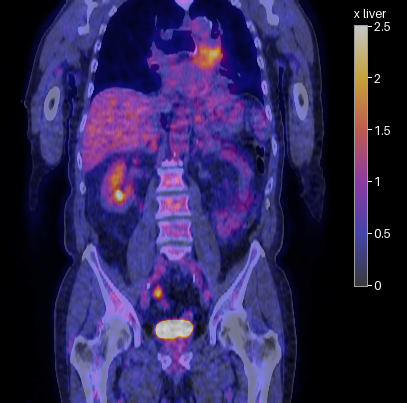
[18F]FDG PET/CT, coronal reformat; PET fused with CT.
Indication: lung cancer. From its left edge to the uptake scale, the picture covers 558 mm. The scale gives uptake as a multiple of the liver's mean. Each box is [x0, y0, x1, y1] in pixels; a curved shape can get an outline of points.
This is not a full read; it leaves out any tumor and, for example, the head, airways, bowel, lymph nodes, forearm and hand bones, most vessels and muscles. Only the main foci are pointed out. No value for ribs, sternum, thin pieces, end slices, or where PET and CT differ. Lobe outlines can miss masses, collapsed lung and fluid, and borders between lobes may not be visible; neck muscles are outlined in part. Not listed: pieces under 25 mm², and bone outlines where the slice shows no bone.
The plane lies in the middle of the trunk.
Left adrenal gland at [193, 144, 201, 152]. Right adrenal gland: [144, 141, 154, 155]. Urinary bladder [152, 325, 192, 340]: peak over 2.5 x liver, where the scale ends. The right kidney is at [100, 159, 132, 211], mean uptake 1.1 times the liver's. Liver [82, 87, 157, 171]: mean uptake on this slice 1.0 times the whole liver's mean. Right lower lobe [93, 72, 157, 93]: mean uptake 0.3 times the liver's. Right middle lobe [96, 56, 151, 77]: mean uptake 0.3 times the liver's. Left upper lobe, outline 194,0 226,0 227,3 242,12 243,21 253,41 252,49 259,69 256,86 260,96 256,96 255,93 247,93 246,90 238,93 240,87 245,87 246,84 250,83 251,78 247,77 246,80 238,80 235,77 235,69 232,65 233,59 227,49 221,25 213,24 206,15 190,15, mean uptake 0.3 times the liver's. Right upper lobe, [99, 0, 183, 58], mean uptake 0.2 times the liver's. Pancreas [201, 137, 221, 152]: mean uptake 0.7 times the liver's. The spleen is at [253, 116, 268, 140], mean uptake 0.7 times the liver's. The stomach is at [194, 100, 242, 136], mean uptake 0.7 times the liver's. Myocardium at [205, 78, 226, 102]. Left atrium [164, 66, 210, 96]: mean uptake 0.8 times the liver's. The aorta is at [169, 109, 187, 152] and [192, 19, 211, 33], mean uptake 0.8 times the liver's. Left iliac artery at [192, 262, 198, 268]. Left external iliac artery at [205, 291, 208, 296]. Right iliac artery: outline 153,275 158,275 158,277 156,277 155,280 152,280 149,286 147,287 148,293 146,296 145,293 142,293 142,287 143,284 146,283 146,281 149,281 150,278 153,277. The left iliac vein is at [179, 256, 190, 274]. Left external iliac vein at [200, 294, 208, 308]. The right iliac vein is at [154, 256, 163, 271]. Right external iliac vein: [141, 294, 149, 308]. Inferior vena cava, [153, 87, 173, 115] and [152, 134, 154, 140], mean uptake 0.8 times the liver's. Pulmonary artery: [199, 41, 215, 55] and [153, 53, 173, 61]. Left gluteus medius, [257, 259, 278, 324], mean uptake 0.3 times the liver's. Right gluteus medius [66, 262, 91, 340]: mean uptake 0.4 times the liver's. The left gluteus minimus is at [245, 275, 264, 330], mean uptake 0.4 times the liver's. Right gluteus minimus, [81, 275, 102, 336], mean uptake 0.4 times the liver's. Left iliopsoas, outline 189,181 193,181 195,184 202,215 215,237 219,269 218,280 223,281 229,269 232,266 236,266 237,262 243,256 246,256 244,268 233,283 230,284 228,290 222,293 218,299 214,299 210,293 207,281 200,271 196,258 192,227 194,216 189,205 191,196 and [240, 372, 243, 377], mean uptake 0.4 times the liver's. Right iliopsoas, outline 152,181 155,206 152,261 148,274 141,284 135,299 133,302 128,302 123,294 117,290 115,284 104,274 102,262 109,269 113,269 114,272 121,275 125,281 129,280 128,247 131,237 142,218 144,200 149,184, mean uptake 0.4 times the liver's. Left ilium and acetabulum, outline 253,241 257,241 264,255 260,255 255,262 245,284 241,303 245,312 244,321 228,321 222,327 216,327 215,343 210,343 209,322 213,315 213,309 216,308 218,300 227,293 229,287 235,283 243,269 246,268, mean uptake 0.5 times the liver's. Left pubic bone at [179, 353, 191, 368]. The right ilium and acetabulum are at outline 90,244 94,247 100,268 110,283 116,287 118,293 130,303 135,312 141,334 138,346 135,346 132,330 116,327 115,324 105,324 103,321 106,315 106,303 101,287 97,275 89,265 89,262 86,258 82,258 84,250, mean uptake 0.7 times the liver's. Right pubic bone at [158, 353, 171, 368]. Left femur [219, 319, 280, 402]: mean uptake 0.3 times the liver's. Right femur [70, 322, 130, 402]: mean uptake 0.4 times the liver's. Left humerus [293, 81, 307, 121]: mean uptake 0.3 times the liver's. The right humerus is at [44, 87, 58, 121], mean uptake 0.2 times the liver's. The left scapula is at [258, 0, 278, 24], mean uptake 0.4 times the liver's. Right scapula at outline 84,0 91,0 92,3 101,3 102,0 109,0 109,2 103,2 102,5 94,6 88,16 87,33 79,33 78,28 83,28 84,25 87,24 87,3 84,2. Vertebrae (parts of six levels) [175, 0, 192, 8] and [163, 162, 176, 165] and [157, 169, 185, 190] and [157, 194, 190, 215] and [157, 219, 191, 243] and [161, 247, 189, 258]: mean uptake 1.0 times the liver's. The right ribs are at [109, 6, 116, 15] and [100, 25, 105, 33] and [95, 44, 99, 52] and [91, 59, 97, 71] and [88, 84, 92, 96] and [80, 116, 86, 130] and [78, 153, 80, 168] and [80, 181, 84, 190]. Left ribs: [232, 0, 239, 8] and [247, 22, 253, 30] and [255, 41, 260, 49] and [257, 56, 263, 68] and [262, 81, 266, 96] and [266, 106, 270, 121] and [272, 137, 275, 152] and [266, 178, 272, 193].
Increased uptake in or close to the right kidney lies at [115, 191, 122, 199]; peak over 2.5 x liver, where the scale ends.
Focal uptake in the chest, left of the midline, next to the pulmonary artery and the left atrium, at [194, 47, 221, 68]: peak uptake 2.4 times the liver's mean.
Further areas of uptake in the abdomen or pelvis: [155, 291, 159, 296]; peak uptake 2.3 times the liver's mean.